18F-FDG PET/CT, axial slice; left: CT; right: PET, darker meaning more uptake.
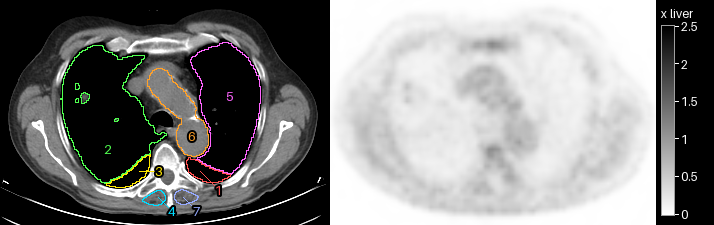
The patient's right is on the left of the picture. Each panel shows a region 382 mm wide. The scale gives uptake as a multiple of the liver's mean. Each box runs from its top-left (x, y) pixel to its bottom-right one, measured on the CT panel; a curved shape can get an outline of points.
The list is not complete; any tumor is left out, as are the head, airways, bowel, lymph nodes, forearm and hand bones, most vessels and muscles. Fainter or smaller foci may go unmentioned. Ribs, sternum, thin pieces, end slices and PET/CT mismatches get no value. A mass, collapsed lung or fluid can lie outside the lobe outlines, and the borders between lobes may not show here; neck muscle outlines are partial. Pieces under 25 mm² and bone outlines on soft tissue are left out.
The slice passes through the chest.
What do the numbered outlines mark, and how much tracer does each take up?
1: left lower lobe
2: right upper lobe, mean uptake 0.2 times the liver's
3: right lower lobe
4: right deep back muscles, mean uptake 0.4 times the liver's
5: left upper lobe, mean uptake 0.2 times the liver's
6: aorta, mean uptake 0.7 times the liver's
7: left deep back muscles, mean uptake 0.5 times the liver's
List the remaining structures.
Left scapula: outline (281, 121) (291, 122) (291, 125) (281, 133) (270, 157) (249, 175) (247, 183) (243, 185) (247, 174) (259, 166) (270, 153) (278, 137)
Right scapula: outline (39, 120) (43, 123) (49, 150) (75, 176) (76, 183) (72, 176) (46, 148) (43, 134) (32, 124)
Sternum: (127, 37) to (187, 54)
Vertebrae (parts of two levels): (153, 144) to (178, 169) and outline (173, 168) (180, 177) (193, 184) (196, 190) (184, 187) (167, 190) (158, 187) (144, 196) (138, 195) (143, 187) (155, 179) (159, 170) (161, 182) (166, 186) (170, 185) (175, 178) (171, 169) and (167, 190) to (171, 206); mean uptake 0.9 times the liver's
Right ribs: (57, 61) to (67, 83) and (58, 119) to (73, 160) and outline (152, 168) (154, 171) (152, 178) (133, 196) (111, 195) (95, 187) (96, 184) (111, 189) (130, 188) (146, 178)
Left ribs: (221, 34) to (239, 46) and (209, 35) to (217, 41) and (253, 59) to (264, 80) and (257, 110) to (264, 136) and (180, 163) to (202, 187) and (215, 166) to (246, 187)